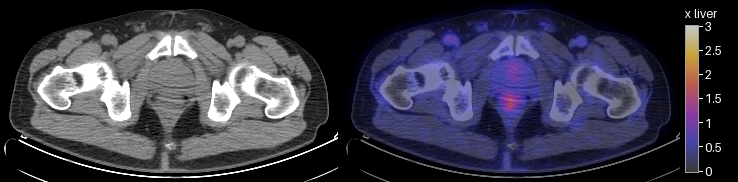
[18F]FDG PET/CT, axial view; CT on the left, PET fused with CT on the right.
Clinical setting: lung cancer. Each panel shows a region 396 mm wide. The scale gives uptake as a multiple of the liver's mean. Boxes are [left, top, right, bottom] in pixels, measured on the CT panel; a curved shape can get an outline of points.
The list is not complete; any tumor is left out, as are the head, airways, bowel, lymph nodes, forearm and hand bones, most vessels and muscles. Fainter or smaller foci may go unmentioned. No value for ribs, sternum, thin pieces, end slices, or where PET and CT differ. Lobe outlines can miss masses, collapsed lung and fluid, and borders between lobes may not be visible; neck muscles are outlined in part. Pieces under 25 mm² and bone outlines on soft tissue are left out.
The slice passes through the pelvis.
| Structure | Location | Uptake |
|---|---|---|
| left femoral artery | [234, 36, 244, 46] | - |
| right femoral artery | [102, 35, 110, 43] | - |
| left femoral vein | [227, 39, 234, 45] | - |
| left gluteus maximus | [182, 120, 301, 158] | mean uptake 0.2 times the liver's |
| right gluteus maximus | [37, 111, 151, 158] | mean uptake 0.3 times the liver's |
| left iliopsoas | [241, 45, 274, 71] | mean uptake 0.3 times the liver's |
| right iliopsoas | [70, 42, 101, 60] | mean uptake 0.3 times the liver's |
| left ischium | [208, 81, 239, 121] | mean uptake 0.3 times the liver's |
| left pubic bone | [174, 36, 195, 58] | mean uptake 0.4 times the liver's |
| right ischium | [101, 82, 130, 120] | mean uptake 0.4 times the liver's |
| right pubic bone | [148, 36, 170, 59] | mean uptake 0.5 times the liver's |
| left femur | [228, 63, 298, 118] | mean uptake 0.1 times the liver's |
| right femur | [38, 61, 113, 109] | mean uptake 0.2 times the liver's |